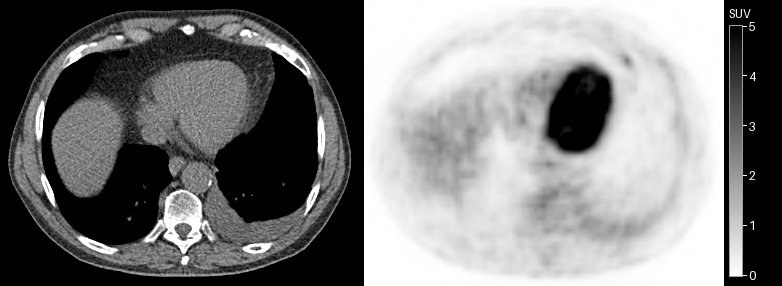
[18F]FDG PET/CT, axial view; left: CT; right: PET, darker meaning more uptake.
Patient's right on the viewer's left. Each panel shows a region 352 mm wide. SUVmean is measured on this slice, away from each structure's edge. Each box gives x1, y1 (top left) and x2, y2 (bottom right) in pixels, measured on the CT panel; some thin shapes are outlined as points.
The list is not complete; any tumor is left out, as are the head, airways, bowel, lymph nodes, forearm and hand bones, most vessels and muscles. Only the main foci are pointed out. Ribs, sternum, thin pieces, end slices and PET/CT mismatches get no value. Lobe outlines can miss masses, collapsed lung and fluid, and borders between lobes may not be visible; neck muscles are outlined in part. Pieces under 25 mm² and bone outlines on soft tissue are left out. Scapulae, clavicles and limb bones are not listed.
Level of the lung bases and upper abdomen.
Liver, x1=49 y1=91 x2=127 y2=194, SUVmean about 1.8. Left lower lobe x1=215 y1=120 x2=318 y2=219 and x1=240 y1=199 x2=243 y2=207: SUVmean about 0.5. The right lower lobe is at x1=41 y1=129 x2=173 y2=244, SUVmean about 0.6. The right middle lobe is at outline 82,54 94,54 94,61 89,62 89,69 81,75 81,82 69,91 69,99 52,112 52,119 41,128 45,100 49,99 57,75 70,62 77,62. The left upper lobe is at x1=257 y1=54 x2=318 y2=132, SUVmean about 0.5. The myocardium is at outline 225,63 237,66 246,75 251,89 251,108 243,128 231,142 217,150 205,150 182,131 181,115 208,77, over SUV 5, where the scale ends. The right atrium is at x1=133 y1=99 x2=174 y2=138, SUVmean about 1.5. The left ventricle is at x1=192 y1=74 x2=240 y2=138, over SUV 5, where the scale ends. Right ventricle x1=150 y1=60 x2=224 y2=118: SUVmean about 2.0. The aorta is at x1=182 y1=162 x2=214 y2=190, SUVmean about 1.4. The inferior vena cava is at x1=140 y1=129 x2=164 y2=144. Left deep back muscles x1=190 y1=245 x2=235 y2=265: SUVmean about 0.7. The right deep back muscles are at x1=128 y1=245 x2=177 y2=265, SUVmean about 0.7. Vertebrae (parts of three levels), x1=164 y1=191 x2=201 y2=238 and x1=167 y1=237 x2=198 y2=251 and x1=182 y1=256 x2=187 y2=264, SUVmean about 2.0. The right ribs are at x1=64 y1=46 x2=86 y2=67 and x1=36 y1=103 x2=43 y2=139 and x1=42 y1=174 x2=54 y2=205 and x1=144 y1=221 x2=163 y2=241 and x1=81 y1=237 x2=117 y2=253. Left ribs: outline 282,46 303,60 308,68 309,78 276,50 280,51 and x1=318 y1=119 x2=323 y2=158 and x1=304 y1=185 x2=318 y2=215 and x1=201 y1=221 x2=213 y2=239 and x1=243 y1=243 x2=271 y2=252.